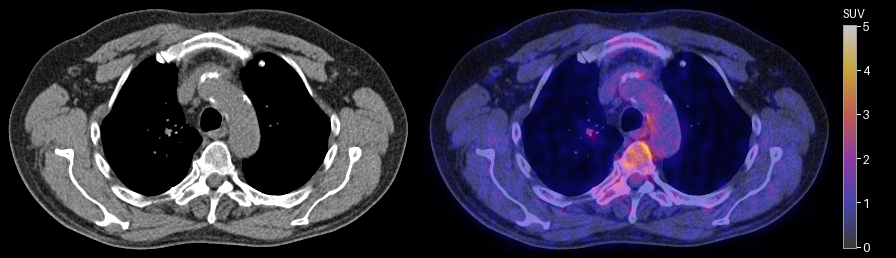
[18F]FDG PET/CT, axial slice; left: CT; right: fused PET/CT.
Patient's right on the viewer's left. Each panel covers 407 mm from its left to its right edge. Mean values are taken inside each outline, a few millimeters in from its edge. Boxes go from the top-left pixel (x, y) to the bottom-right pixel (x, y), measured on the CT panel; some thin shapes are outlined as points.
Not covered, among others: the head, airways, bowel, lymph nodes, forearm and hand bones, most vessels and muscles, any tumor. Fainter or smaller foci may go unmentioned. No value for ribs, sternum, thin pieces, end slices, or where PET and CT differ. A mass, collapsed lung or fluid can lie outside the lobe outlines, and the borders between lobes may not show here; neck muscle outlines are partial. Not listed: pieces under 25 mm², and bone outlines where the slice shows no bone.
Thoracic level.
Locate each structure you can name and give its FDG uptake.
On this slice:
Lower lobe of the left lung: (243, 159) to (308, 195); mean SUV 0.6
Upper lobe of the left lung: (243, 54) to (330, 176); mean SUV 0.5
Upper lobe of the right lung: (101, 60) to (200, 195); mean SUV 0.6
Aorta: (198, 75) to (259, 156); mean SUV 1.5
Left paraspinal muscles: (218, 199) to (248, 221); mean SUV 0.8
Right paraspinal muscles: (174, 197) to (207, 221); mean SUV 1.0
Left scapula: outline (352, 147) (359, 148) (360, 155) (352, 164) (344, 185) (321, 199) (311, 209) (306, 223) (293, 224) (292, 221) (303, 217) (317, 200) (343, 182) (350, 161) (348, 152)
Right scapula: outline (56, 149) (73, 151) (71, 170) (78, 185) (107, 211) (126, 221) (128, 225) (125, 228) (118, 223) (97, 223) (104, 215) (101, 208) (74, 184) (69, 174) (69, 160) (57, 154)
Sternum: (181, 32) to (240, 55)
Vertebrae (parts of two levels): (198, 142) to (233, 174) and (175, 175) to (208, 204) and (218, 182) to (231, 191) and (229, 191) to (250, 205) and (208, 197) to (219, 222); mean SUV 2.6
Right ribs: (157, 51) to (165, 62) and (109, 69) to (130, 107) and (91, 123) to (99, 144) and (95, 154) to (108, 178) and outline (195, 163) (197, 167) (195, 179) (173, 199) (169, 195) (168, 199) (161, 199) (168, 198) (167, 195) (161, 194) (186, 178) and (114, 186) to (151, 205)
Left ribs: (282, 55) to (311, 94) and (331, 115) to (339, 134) and (325, 146) to (336, 170) and outline (234, 171) (241, 182) (269, 196) (284, 196) (302, 189) (307, 189) (308, 193) (290, 207) (255, 203) (232, 180)